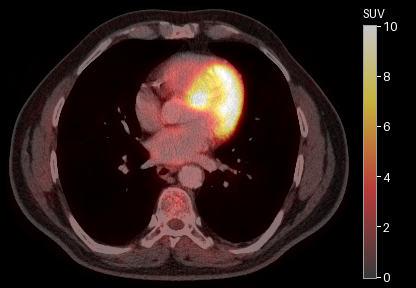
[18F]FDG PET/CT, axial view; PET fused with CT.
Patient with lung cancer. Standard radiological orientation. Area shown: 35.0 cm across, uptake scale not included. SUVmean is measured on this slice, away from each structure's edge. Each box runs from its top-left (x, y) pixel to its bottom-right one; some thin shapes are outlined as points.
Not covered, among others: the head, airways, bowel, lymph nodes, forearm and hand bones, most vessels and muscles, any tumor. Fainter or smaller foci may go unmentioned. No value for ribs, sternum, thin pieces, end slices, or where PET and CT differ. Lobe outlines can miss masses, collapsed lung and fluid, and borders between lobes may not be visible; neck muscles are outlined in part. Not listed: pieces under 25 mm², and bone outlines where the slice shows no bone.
Thoracic level.
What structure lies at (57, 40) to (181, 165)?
Right middle lobe, SUVmean about 0.3.
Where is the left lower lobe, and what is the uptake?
At (196, 151) to (295, 242); SUVmean about 0.3.
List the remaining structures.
Aorta: (162, 97) to (185, 122) and (177, 164) to (202, 186); SUVmean about 1.7
Right ventricle: (157, 52) to (218, 96); SUVmean about 2.4
Vertebrae (parts of two levels): (142, 187) to (209, 247) and (170, 237) to (178, 245); SUVmean about 2.1
Myocardium: outline (219, 60) (238, 67) (245, 86) (241, 114) (232, 130) (224, 134) (214, 131) (233, 105) (234, 83) (229, 74) (224, 71) (217, 74) (204, 99) (191, 100) (185, 96) (203, 72); SUVmean about 8.2
Left ribs: (265, 51) to (289, 80) and (297, 109) to (307, 136) and (294, 157) to (302, 186) and outline (280, 212) (281, 217) (275, 230) (256, 250) (245, 251) (244, 253) (230, 251) (247, 248) (256, 243) (271, 227) and (195, 218) to (200, 227)
Left upper lobe: (210, 43) to (299, 154); SUVmean about 0.3
Right ribs: (77, 46) to (104, 74) and (53, 98) to (62, 125) and (51, 152) to (58, 182) and (148, 215) to (156, 231) and outline (71, 217) (94, 243) (111, 248) (127, 246) (132, 248) (121, 253) (103, 253) (93, 250) (74, 230)
Sternum: (172, 25) to (193, 37)
Left deep back muscles: (177, 238) to (219, 263); SUVmean about 1.1
Right atrium: (131, 80) to (161, 130); SUVmean about 1.6
Right lower lobe: (57, 144) to (162, 243); SUVmean about 0.3
Left atrium: (148, 120) to (213, 162); SUVmean about 1.8
Left ventricle: (182, 72) to (233, 130); SUVmean about 6.3
Right deep back muscles: (131, 240) to (167, 262); SUVmean about 0.7